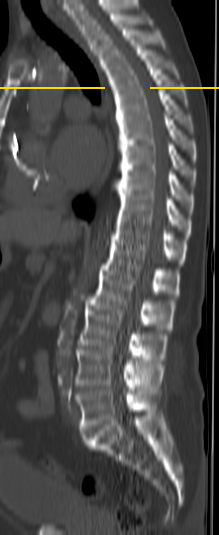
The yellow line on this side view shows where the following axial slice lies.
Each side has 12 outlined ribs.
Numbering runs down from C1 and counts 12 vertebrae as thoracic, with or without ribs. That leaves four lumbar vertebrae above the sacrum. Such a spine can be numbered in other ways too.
The line runs through the body of T5.
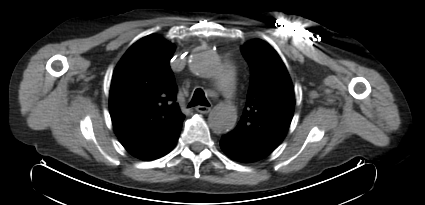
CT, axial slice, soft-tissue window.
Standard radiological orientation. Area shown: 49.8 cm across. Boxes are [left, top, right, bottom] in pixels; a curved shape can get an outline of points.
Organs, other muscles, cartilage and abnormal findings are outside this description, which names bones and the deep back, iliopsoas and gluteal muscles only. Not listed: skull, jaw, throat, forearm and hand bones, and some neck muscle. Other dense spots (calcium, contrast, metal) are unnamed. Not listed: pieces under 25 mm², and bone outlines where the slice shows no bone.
On this slice:
- T5: [182, 115, 210, 144] and [182, 153, 210, 176]
- Part of T6: [183, 148, 193, 155] and [167, 160, 178, 166] and [200, 150, 209, 155]
- Left rib 2: [264, 36, 287, 66]
- Left rib 3: [295, 85, 301, 104]
- Left rib 4: [290, 115, 297, 131]
- Left rib 5: [270, 144, 285, 160]
- Left rib 6: outline 212,142 214,148 227,159 252,170 241,171 227,168 210,149
- Right rib 2: [130, 29, 156, 44]
- Right rib 3: [104, 68, 111, 95]
- Right rib 4: [105, 110, 111, 129]
- Right rib 5: [112, 140, 124, 154]
- Right rib 6: outline 180,141 183,145 180,152 163,166 139,168 134,165 155,161 166,156
- Sternum: [178, 20, 235, 37]
- Left humerus: [349, 77, 370, 98]
- Right humerus: [46, 55, 68, 75]
- Left scapula: outline 316,126 322,130 321,137 305,146 287,163 276,168 278,164 290,158 302,147 309,133
- Right scapula: outline 87,116 100,147 108,155 115,158 118,163 108,159 97,145 83,134 81,122
- Left paraspinal muscles: [201, 161, 224, 175]
- Right paraspinal muscles: [169, 160, 192, 175]